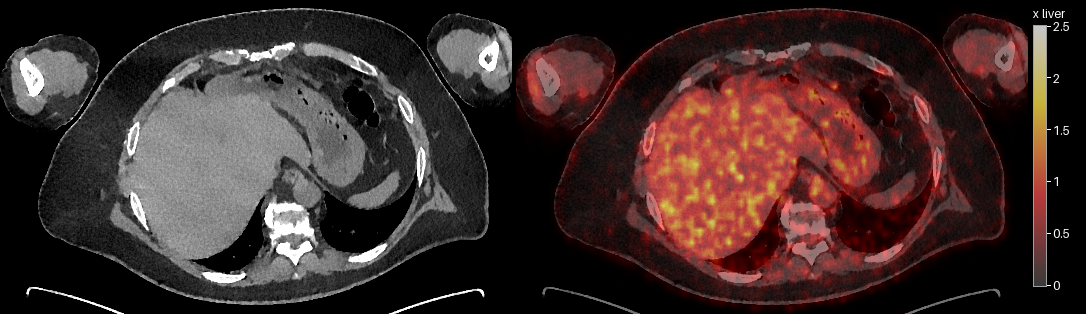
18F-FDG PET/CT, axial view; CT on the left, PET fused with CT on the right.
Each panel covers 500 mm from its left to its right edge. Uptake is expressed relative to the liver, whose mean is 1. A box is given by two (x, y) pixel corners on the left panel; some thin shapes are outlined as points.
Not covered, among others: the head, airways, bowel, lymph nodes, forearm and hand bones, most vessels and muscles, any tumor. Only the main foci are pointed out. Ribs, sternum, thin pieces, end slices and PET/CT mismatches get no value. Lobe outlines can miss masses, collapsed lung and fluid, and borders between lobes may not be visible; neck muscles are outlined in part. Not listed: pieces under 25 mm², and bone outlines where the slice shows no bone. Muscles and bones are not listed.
Level of the lung bases and upper abdomen.
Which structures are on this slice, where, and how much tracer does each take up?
[{"structure": "liver", "location": "(133, 74)-(311, 258)", "uptake": "mean uptake on this slice 1.0 times the whole liver's mean"}, {"structure": "left lower lobe", "location": "(321, 180)-(415, 252)", "uptake": "mean uptake 0.3 times the liver's"}, {"structure": "right lower lobe", "location": "outline (259, 203) (263, 241) (254, 258) (240, 269) (228, 272) (209, 269) (199, 262) (228, 250) (244, 232)", "uptake": "mean uptake 0.4 times the liver's"}, {"structure": "spleen", "location": "(348, 170)-(400, 209)"}, {"structure": "stomach", "location": "(255, 68)-(364, 186)", "uptake": "mean uptake 0.8 times the liver's"}, {"structure": "aorta", "location": "(293, 180)-(320, 206)", "uptake": "mean uptake 0.9 times the liver's"}, {"structure": "inferior vena cava", "location": "(259, 167)-(277, 187)", "uptake": "mean uptake 0.9 times the liver's"}]